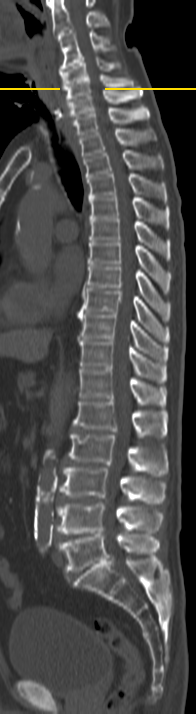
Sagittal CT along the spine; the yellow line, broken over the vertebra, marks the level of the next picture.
The line crosses the C6 vertebral body.
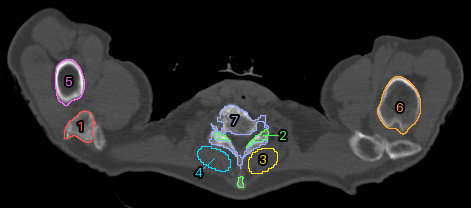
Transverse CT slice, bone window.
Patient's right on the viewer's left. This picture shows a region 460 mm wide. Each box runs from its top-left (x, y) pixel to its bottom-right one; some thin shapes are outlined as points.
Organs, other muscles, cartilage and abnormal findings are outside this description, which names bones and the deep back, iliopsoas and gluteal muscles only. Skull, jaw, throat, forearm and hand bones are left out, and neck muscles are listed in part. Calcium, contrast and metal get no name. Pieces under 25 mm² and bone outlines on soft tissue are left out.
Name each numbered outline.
1: right scapula
2: C7 vertebra
3: left deep back muscles (part)
4: right deep back muscles (part)
5: right humerus
6: left humerus
7: C6 vertebra
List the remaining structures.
Left clavicle: (348, 131) to (383, 160)
Right clavicle: (92, 123) to (104, 149)
Left scapula: (380, 133) to (419, 159)